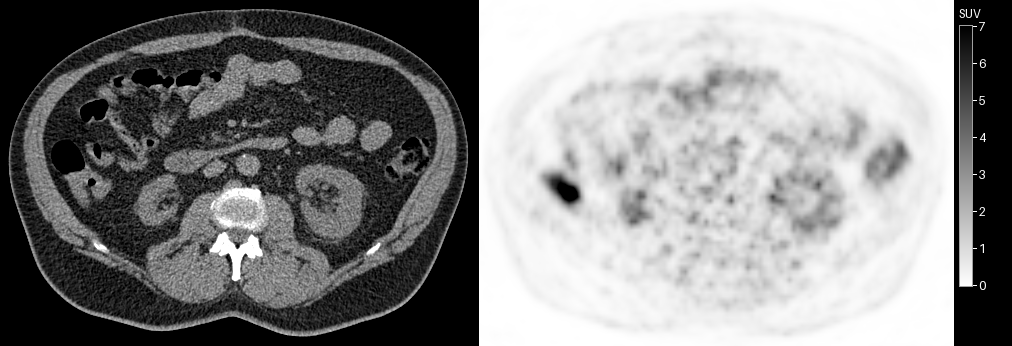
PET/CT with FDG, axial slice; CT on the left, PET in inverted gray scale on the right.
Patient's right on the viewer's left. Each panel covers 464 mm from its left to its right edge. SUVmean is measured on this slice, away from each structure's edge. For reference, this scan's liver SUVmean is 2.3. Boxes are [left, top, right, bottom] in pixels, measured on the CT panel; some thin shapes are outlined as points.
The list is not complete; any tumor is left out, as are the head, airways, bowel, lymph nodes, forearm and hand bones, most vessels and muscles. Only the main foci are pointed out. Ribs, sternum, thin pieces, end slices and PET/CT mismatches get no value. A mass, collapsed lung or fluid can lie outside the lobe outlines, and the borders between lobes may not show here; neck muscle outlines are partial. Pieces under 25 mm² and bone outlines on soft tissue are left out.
Abdomen.
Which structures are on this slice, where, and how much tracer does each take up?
The left kidney is at [296, 164, 362, 237], mean SUV 2.5, similar to the liver. The right kidney is at [137, 174, 175, 225], mean SUV 2.5, similar to the liver. The liver is at [66, 177, 88, 206], overlapped by the focus. Pancreas at [212, 132, 221, 142]. Aorta [236, 154, 259, 176]: mean SUV 1.8, below the liver. IVC, [203, 160, 225, 176], mean SUV 1.8, below the liver. Left paraspinal muscles, [243, 251, 321, 303], mean SUV 1.0. Right paraspinal muscles, [152, 246, 227, 299], mean SUV 0.9. Left psoas muscle, [266, 195, 293, 239], mean SUV 1.1. The right psoas muscle is at [182, 194, 211, 233], mean SUV 1.0. The vertebrae (parts of two levels) are at [217, 187, 261, 203] and [219, 218, 238, 225] and [243, 224, 253, 226] and [209, 232, 227, 251] and [248, 235, 262, 256] and [220, 240, 253, 279]. Right rib: [94, 241, 105, 250]. Left rib at [369, 243, 379, 251].
Increased uptake in or close to the left kidney lies at [292, 195, 298, 200]; SUV up to 5.0 here. On PET there is increased uptake at [159, 193, 164, 198], in or next to the right kidney (SUV up to 4.5 here).
A focus of increased uptake lies at the edge of the liver, at [69, 175, 100, 204]; peak above the display maximum of SUV 7.
There is also increased uptake at [418, 146, 424, 156] and [410, 163, 416, 171] (highest among them: SUV up to 4.5 here), outside the named organs.